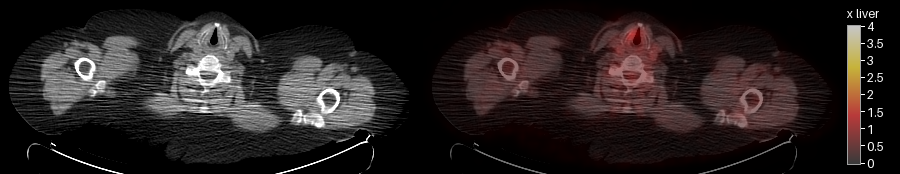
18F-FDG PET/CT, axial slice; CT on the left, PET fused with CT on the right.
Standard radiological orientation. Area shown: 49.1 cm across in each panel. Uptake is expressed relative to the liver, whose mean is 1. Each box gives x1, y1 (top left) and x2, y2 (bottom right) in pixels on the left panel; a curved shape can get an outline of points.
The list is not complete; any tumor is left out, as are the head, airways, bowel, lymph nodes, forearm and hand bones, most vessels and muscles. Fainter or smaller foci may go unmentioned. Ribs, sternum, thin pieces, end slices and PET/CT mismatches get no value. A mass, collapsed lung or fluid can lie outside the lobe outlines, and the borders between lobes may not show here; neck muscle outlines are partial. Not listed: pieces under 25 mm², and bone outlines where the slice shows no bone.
Level of the middle cervical spine.
[{"structure": "left paraspinal muscles (part)", "location": "x1=212 y1=91 x2=226 y2=107"}, {"structure": "right paraspinal muscles (part)", "location": "x1=183 y1=88 x2=194 y2=100"}, {"structure": "left clavicle", "location": "x1=294 y1=112 x2=301 y2=121"}, {"structure": "left humerus", "location": "x1=317 y1=88 x2=339 y2=113", "uptake": "about 0.4 x liver"}, {"structure": "right humerus", "location": "x1=75 y1=58 x2=94 y2=79", "uptake": "about 0.5 x liver"}, {"structure": "left scapula", "location": "x1=303 y1=112 x2=323 y2=126"}, {"structure": "right scapula", "location": "x1=96 y1=81 x2=102 y2=88"}, {"structure": "cervical vertebrae (parts of two levels)", "location": "x1=201 y1=55 x2=217 y2=66 and x1=186 y1=62 x2=230 y2=87"}]